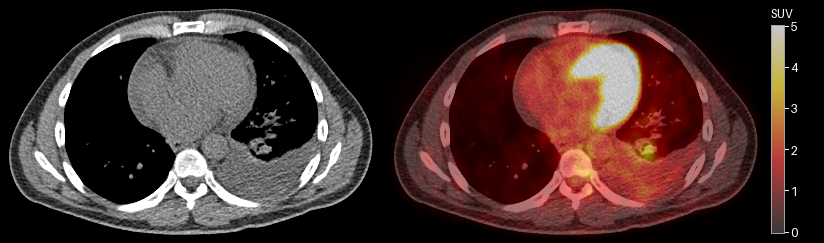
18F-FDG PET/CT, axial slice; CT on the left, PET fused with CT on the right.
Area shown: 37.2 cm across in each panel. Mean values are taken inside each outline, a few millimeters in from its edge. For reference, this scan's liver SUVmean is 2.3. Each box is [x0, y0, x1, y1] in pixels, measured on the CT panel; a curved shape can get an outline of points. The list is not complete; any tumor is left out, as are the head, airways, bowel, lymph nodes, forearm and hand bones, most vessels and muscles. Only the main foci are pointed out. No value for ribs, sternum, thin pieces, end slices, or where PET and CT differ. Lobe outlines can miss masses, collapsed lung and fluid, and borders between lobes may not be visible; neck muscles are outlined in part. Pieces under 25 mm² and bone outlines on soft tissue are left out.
The slice passes through the chest.
Left lower lobe, [240, 87, 316, 152], SUVmean 1.4, below the liver. Right lower lobe, [65, 98, 174, 203], SUVmean 0.7, well below the liver. Right middle lobe [68, 39, 153, 112]: SUVmean 0.7, well below the liver. Left upper lobe, [226, 32, 308, 112], SUVmean 1.1, below the liver. The myocardium is at outline 223,52 241,53 250,64 254,94 250,106 239,115 226,114 223,109 242,97 245,81 238,64 226,61 211,75 192,74 194,68, above SUV 5, the top of the scale. The left atrium is at [160, 96, 219, 138], SUVmean 2.2, similar to the liver. The right atrium is at [128, 62, 168, 118], SUVmean 1.7, below the liver. The left ventricle is at [188, 62, 244, 107], above SUV 5, the top of the scale. Right ventricle [159, 38, 224, 71]: SUVmean 2.9, above the liver. Aorta, [202, 133, 227, 158], SUVmean 2.1, similar to the liver. Left deep back muscles, [195, 196, 238, 221], SUVmean 0.9. Right deep back muscles, [151, 196, 185, 218], SUVmean 0.9. Left scapula: [315, 144, 340, 181]. Right scapula: [35, 152, 62, 179]. The sternum is at [173, 21, 203, 33]. Vertebrae (parts of two levels) at [183, 152, 206, 175] and [175, 183, 185, 189] and [198, 184, 205, 191] and [175, 190, 206, 202]. Right ribs: [92, 35, 118, 55] and [58, 85, 70, 106] and [55, 124, 64, 146] and [65, 164, 84, 192] and outline 171,171 175,180 157,203 131,211 122,209 125,205 142,200 153,193. Left ribs: [263, 32, 287, 51] and [312, 82, 322, 101] and [319, 121, 327, 141] and [299, 156, 319, 188] and outline 209,173 232,195 261,205 249,207 225,201 207,184 206,176.
There is a focus of increased uptake in the chest, left of the midline, next to the left lower lobe (peak SUV 3.7 in this picture), at [257, 145, 266, 159].